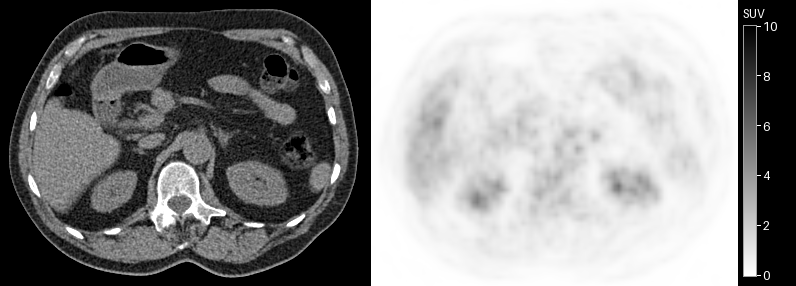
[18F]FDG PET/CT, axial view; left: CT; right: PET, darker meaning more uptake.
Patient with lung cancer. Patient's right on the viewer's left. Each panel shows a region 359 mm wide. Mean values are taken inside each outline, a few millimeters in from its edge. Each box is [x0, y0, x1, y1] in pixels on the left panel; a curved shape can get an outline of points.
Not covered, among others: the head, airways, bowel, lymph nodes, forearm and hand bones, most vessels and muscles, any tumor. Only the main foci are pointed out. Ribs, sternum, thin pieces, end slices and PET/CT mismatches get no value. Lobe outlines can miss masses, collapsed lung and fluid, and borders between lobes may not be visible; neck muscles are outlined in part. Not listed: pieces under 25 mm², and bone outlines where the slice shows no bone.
Abdomen.
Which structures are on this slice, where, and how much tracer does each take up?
Structures:
Left adrenal: [216, 130, 232, 149]
Right adrenal: [133, 148, 146, 154]
Left kidney: [227, 162, 286, 204]; mean SUV 2.9
Right kidney: [91, 172, 137, 211]; mean SUV 3.2
Liver: [33, 96, 121, 212] and [99, 48, 118, 54] and [73, 67, 81, 75]; mean SUV 2.0
Pancreas: [151, 88, 175, 114]; mean SUV 1.2
Spleen: [308, 161, 330, 192]; mean SUV 1.1
Stomach with its contents: [91, 42, 183, 100]; mean SUV 0.6
Aorta: [182, 133, 212, 163]; mean SUV 1.9
IVC: [138, 133, 164, 147]; mean SUV 1.7
Portal or splenic vein: [136, 115, 163, 127] and [182, 98, 220, 112]
Left paraspinal muscles: [193, 219, 260, 258]; mean SUV 0.6
Right paraspinal muscles: [96, 229, 175, 258]; mean SUV 0.7
Right psoas muscle: [148, 193, 152, 201]
Vertebrae (parts of two levels): [151, 162, 224, 231] and [167, 216, 175, 226]; mean SUV 2.1
Right ribs: [47, 72, 56, 87] and [30, 113, 35, 129] and [29, 176, 40, 196] and [68, 228, 82, 237] and [107, 229, 120, 233]
Left ribs: [322, 82, 329, 92] and [328, 108, 335, 123] and [331, 165, 338, 182] and [287, 216, 303, 226] and [248, 223, 262, 227]
Increased uptake in or close to the left kidney lies at [242, 182, 250, 192]; SUV up to 5.4 here. Increased uptake in or close to the right kidney lies at [102, 193, 112, 205]; SUV up to 5.0 here.